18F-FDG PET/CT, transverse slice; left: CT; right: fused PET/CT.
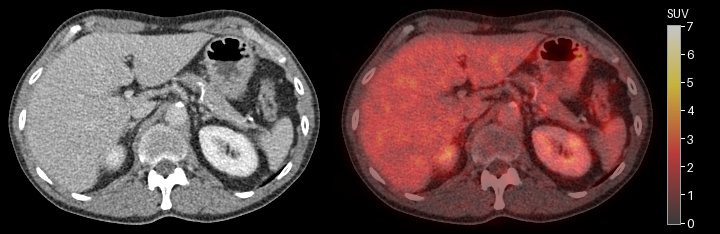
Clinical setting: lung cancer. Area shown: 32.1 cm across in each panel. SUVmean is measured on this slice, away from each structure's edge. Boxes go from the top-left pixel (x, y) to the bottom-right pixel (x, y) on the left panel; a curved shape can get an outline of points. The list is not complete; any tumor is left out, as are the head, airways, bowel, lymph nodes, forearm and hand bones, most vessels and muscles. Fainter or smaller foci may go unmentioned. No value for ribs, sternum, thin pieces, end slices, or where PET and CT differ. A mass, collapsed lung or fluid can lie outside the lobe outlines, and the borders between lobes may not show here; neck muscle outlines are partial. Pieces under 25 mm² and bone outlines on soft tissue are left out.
Abdominal level.
Left adrenal at (199, 106) to (216, 119). Right adrenal: (122, 120) to (139, 136). Left kidney (199, 126) to (258, 176): mean SUV 2.4. Right kidney at (105, 144) to (125, 170). Liver, (26, 32) to (211, 191), mean SUV 2.2. Pancreas, outline (203, 81) (224, 95) (231, 107) (244, 118) (245, 125) (237, 125) (215, 114) (214, 106) (205, 100) and (180, 72) to (201, 87), mean SUV 1.8. Spleen, (260, 118) to (293, 168), mean SUV 1.6. Stomach with its contents, (205, 35) to (255, 97), mean SUV 1.7. Aorta, (165, 104) to (187, 125), mean SUV 1.6. The IVC is at (131, 101) to (154, 117), mean SUV 1.8. The portal or splenic vein is at (109, 97) to (119, 102) and (125, 91) to (131, 97) and (206, 103) to (214, 111). The left paraspinal muscles are at (174, 178) to (234, 211), mean SUV 0.7. Right paraspinal muscles (95, 185) to (159, 213): mean SUV 0.8. Left psoas muscle: (189, 152) to (194, 162). The vertebrae (parts of two levels) are at (175, 168) to (188, 184) and (147, 171) to (154, 188) and (152, 174) to (182, 208). The right ribs are at (29, 68) to (41, 82) and (20, 109) to (25, 128) and (37, 168) to (50, 182) and (72, 194) to (88, 199). Left ribs: (294, 78) to (302, 93) and (302, 115) to (307, 134) and (279, 161) to (291, 177) and (235, 192) to (253, 197).